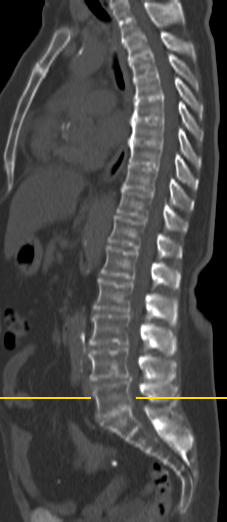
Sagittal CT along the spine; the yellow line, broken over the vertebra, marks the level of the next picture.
The slice is at L5.
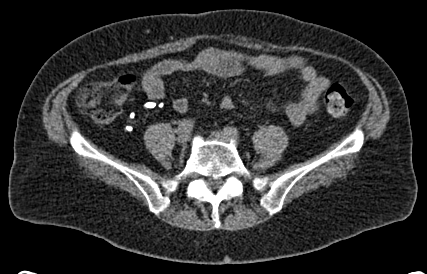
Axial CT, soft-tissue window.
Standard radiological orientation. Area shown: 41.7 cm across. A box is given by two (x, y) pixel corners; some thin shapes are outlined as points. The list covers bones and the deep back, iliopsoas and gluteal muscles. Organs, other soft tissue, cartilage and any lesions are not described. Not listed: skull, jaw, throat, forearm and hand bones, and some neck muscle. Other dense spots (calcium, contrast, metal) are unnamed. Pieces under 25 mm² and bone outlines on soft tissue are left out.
Labeled structures:
L5 vertebra: (179, 138)-(248, 179) and outline (202, 183) (212, 195) (216, 195) (228, 183) (238, 190) (238, 194) (219, 201) (216, 207) (218, 225) (211, 216) (212, 204) (191, 195) (192, 190)
Left ilium: outline (357, 127) (362, 132) (359, 149) (339, 155) (302, 175) (285, 193) (279, 211) (269, 214) (260, 205) (260, 200) (277, 178) (318, 160) (339, 146)
Right ilium: outline (74, 130) (115, 163) (148, 176) (161, 195) (167, 196) (167, 206) (156, 214) (149, 209) (142, 190) (124, 172) (75, 151) (69, 140)
Sacrum: (162, 180)-(178, 191) and (254, 178)-(267, 189)
Left deep back muscles: (223, 200)-(261, 228)
Right deep back muscles: (168, 196)-(210, 229)
Left gluteus medius: outline (346, 153) (353, 153) (358, 162) (345, 177) (313, 189) (299, 199) (286, 200) (292, 187) (303, 176)
Right gluteus medius: outline (77, 156) (104, 164) (124, 175) (138, 187) (141, 202) (124, 189) (86, 174) (75, 163)
Left psoas: (252, 126)-(285, 163)
Right psoas: (145, 124)-(175, 160)
Right iliacus: (134, 164)-(148, 172)